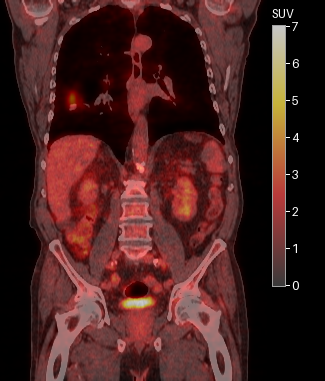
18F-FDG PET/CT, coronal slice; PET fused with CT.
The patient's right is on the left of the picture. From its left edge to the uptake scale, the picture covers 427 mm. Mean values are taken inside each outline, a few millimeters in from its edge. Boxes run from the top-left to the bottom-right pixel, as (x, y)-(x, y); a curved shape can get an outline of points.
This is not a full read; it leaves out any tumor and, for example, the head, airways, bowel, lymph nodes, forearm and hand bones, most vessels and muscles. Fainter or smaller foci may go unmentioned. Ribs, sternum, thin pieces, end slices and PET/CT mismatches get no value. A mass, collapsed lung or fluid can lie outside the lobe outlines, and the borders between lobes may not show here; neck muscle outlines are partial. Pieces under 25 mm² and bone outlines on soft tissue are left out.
The plane lies in the middle of the trunk.
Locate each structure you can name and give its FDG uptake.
| Structure | Location | Uptake |
|---|---|---|
| urinary bladder | (119, 298)-(154, 311) | peak above SUV 7, the top of the scale |
| left kidney | (171, 176)-(197, 220) | SUVmean 2.9 |
| right kidney | (78, 178)-(97, 204) | SUVmean 2.7 |
| liver | (46, 135)-(99, 220) | SUVmean 2.4 |
| left lower lobe | (142, 56)-(223, 142) | SUVmean 0.5 |
| right lower lobe | (48, 58)-(131, 162) | SUVmean 0.5 |
| right middle lobe | (55, 88)-(70, 102) | - |
| left upper lobe | (137, 8)-(203, 65) | SUVmean 0.4 |
| right upper lobe | (55, 6)-(132, 89) | SUVmean 0.4 |
| pancreas | (180, 165)-(195, 174) | - |
| spleen | (200, 141)-(225, 172) | SUVmean 1.8 |
| left atrium | (133, 94)-(138, 100) | - |
| aorta | (132, 116)-(148, 168) and (135, 36)-(151, 52) | SUVmean 1.8 |
| left iliac artery | (153, 259)-(164, 266) and (167, 280)-(172, 284) | - |
| right iliac artery | (106, 261)-(114, 267) and (101, 282)-(104, 286) | - |
| left iliac vein | (140, 253)-(152, 264) and (163, 282)-(169, 288) | - |
| right common iliac vein | (112, 250)-(119, 260) | - |
| right iliac vein | (104, 283)-(110, 290) | - |
| portal and splenic vein | (180, 160)-(189, 164) | - |
| pulmonary artery | (165, 77)-(170, 85) | - |
| left gluteus medius | (217, 253)-(231, 294) | SUVmean 1.2 |
| right gluteus medius | (39, 255)-(56, 309) | SUVmean 1.1 |
| left gluteus minimus | (203, 259)-(219, 297) | SUVmean 0.9 |
| right gluteus minimus | (55, 259)-(70, 301) | SUVmean 1.0 |
| left iliopsoas | outline (151, 190) (156, 193) (158, 209) (162, 219) (170, 225) (178, 236) (185, 263) (194, 255) (199, 255) (211, 242) (206, 258) (183, 281) (173, 281) (171, 272) (158, 249) (153, 230) (154, 218) (151, 215) | SUVmean 1.0 |
| right iliopsoas | outline (114, 193) (117, 197) (118, 205) (117, 232) (99, 281) (97, 284) (90, 284) (69, 264) (65, 253) (66, 251) (74, 261) (88, 266) (91, 248) (108, 217) (110, 201) | SUVmean 1.0 |
| left ilium and acetabulum | outline (215, 238) (223, 240) (225, 247) (209, 261) (200, 276) (197, 282) (198, 296) (182, 299) (175, 308) (175, 314) (175, 308) (173, 308) (172, 318) (168, 320) (169, 300) (174, 285) (187, 280) (194, 270) (206, 260) | SUVmean 1.6 |
| left inferior pubic (ischiopubic) ramus | (153, 338)-(160, 350) | - |
| right ilium and acetabulum | outline (55, 238) (58, 240) (60, 249) (72, 269) (85, 282) (100, 289) (108, 324) (106, 322) (100, 324) (104, 315) (100, 314) (93, 305) (90, 303) (77, 303) (74, 299) (77, 294) (76, 283) (69, 277) (53, 251) (49, 249) (50, 242) | SUVmean 1.4 |
| right inferior pubic (ischiopubic) ramus and ischium | (118, 340)-(124, 352) | - |
| left femur | (174, 297)-(231, 380) | SUVmean 0.8 |
| right femur | (46, 302)-(100, 380) | SUVmean 0.9 |
| left humerus | (205, 0)-(232, 16) | SUVmean 1.1 |
| right humerus | (22, 0)-(52, 18) | SUVmean 0.9 |
| left scapula | (224, 66)-(229, 87) | - |
| right scapula | (34, 17)-(47, 23) and (58, 0)-(62, 3) | - |
| vertebrae (parts of five levels) | (121, 0)-(138, 5) and (121, 180)-(146, 196) and (119, 203)-(150, 219) and (118, 223)-(151, 239) and (120, 246)-(150, 260) | SUVmean 2.1 |
| right ribs | (88, 6)-(98, 12) and (69, 19)-(79, 23) and (59, 36)-(62, 42) and (54, 53)-(58, 61) and (52, 68)-(54, 74) and (50, 81)-(54, 87) and (49, 94)-(54, 102) and (48, 111)-(52, 121) and (44, 133)-(48, 144) and (41, 161)-(44, 168) and (41, 190)-(44, 196) | - |
| left ribs | (161, 4)-(170, 8) and (180, 15)-(190, 22) and (196, 28)-(200, 35) and (200, 41)-(205, 50) and (205, 54)-(209, 63) and (207, 69)-(211, 76) and (208, 84)-(214, 93) and (213, 101)-(218, 112) and (219, 124)-(223, 134) and (228, 156)-(231, 162) and (228, 184)-(232, 190) | - |
Focal uptake in the right lung field, in or next to the right middle lobe, at (70, 96)-(73, 102): peak SUV 4.0 in this picture.